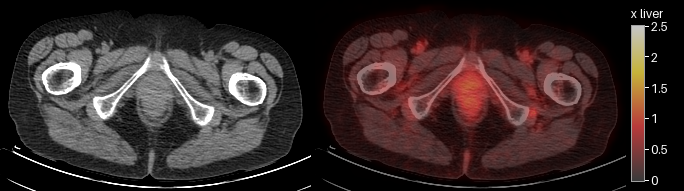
FDG PET/CT, transverse slice; CT on the left, PET fused with CT on the right.
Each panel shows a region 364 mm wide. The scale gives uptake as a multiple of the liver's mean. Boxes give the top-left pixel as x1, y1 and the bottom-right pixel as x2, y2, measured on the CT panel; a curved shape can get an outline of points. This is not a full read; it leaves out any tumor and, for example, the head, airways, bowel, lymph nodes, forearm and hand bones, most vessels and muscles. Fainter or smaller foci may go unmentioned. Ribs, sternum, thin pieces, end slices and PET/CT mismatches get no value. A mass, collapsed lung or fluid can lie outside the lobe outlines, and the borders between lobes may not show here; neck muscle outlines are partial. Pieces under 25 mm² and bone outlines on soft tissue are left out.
Pelvis.
On this slice:
Left gluteus maximus: x1=169 y1=116 x2=264 y2=168; mean uptake 0.2 times the liver's
Right gluteus maximus: x1=41 y1=104 x2=134 y2=163; mean uptake 0.3 times the liver's
Left iliopsoas: x1=223 y1=61 x2=239 y2=76
Right iliopsoas: x1=70 y1=48 x2=91 y2=67; mean uptake 0.4 times the liver's
Left ischium and pubic bone: outline 162,58 172,75 193,99 213,108 212,116 205,125 195,122 178,90 159,69 157,64; mean uptake 0.3 times the liver's
Right ischium and pubic bone: outline 147,59 151,62 150,67 121,95 111,115 101,118 93,99 117,91; mean uptake 0.3 times the liver's
Left femur: x1=229 y1=73 x2=266 y2=105; mean uptake 0.3 times the liver's
Right femur: x1=41 y1=62 x2=80 y2=94; mean uptake 0.3 times the liver's